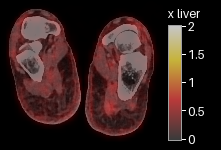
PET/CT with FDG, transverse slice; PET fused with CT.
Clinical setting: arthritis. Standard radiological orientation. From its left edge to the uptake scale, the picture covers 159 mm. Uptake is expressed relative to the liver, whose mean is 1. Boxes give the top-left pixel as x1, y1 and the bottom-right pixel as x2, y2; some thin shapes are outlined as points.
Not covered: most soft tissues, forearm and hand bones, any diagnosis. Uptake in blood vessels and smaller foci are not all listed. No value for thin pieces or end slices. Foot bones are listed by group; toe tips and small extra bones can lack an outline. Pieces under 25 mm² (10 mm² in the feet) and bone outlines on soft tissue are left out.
Ankle or foot level.
Left tarsal bones, x1=103 y1=23 x2=146 y2=100, mean uptake 0.1 times the liver's. The right tarsal bones are at x1=17 y1=15 x2=59 y2=82, mean uptake 0.1 times the liver's.